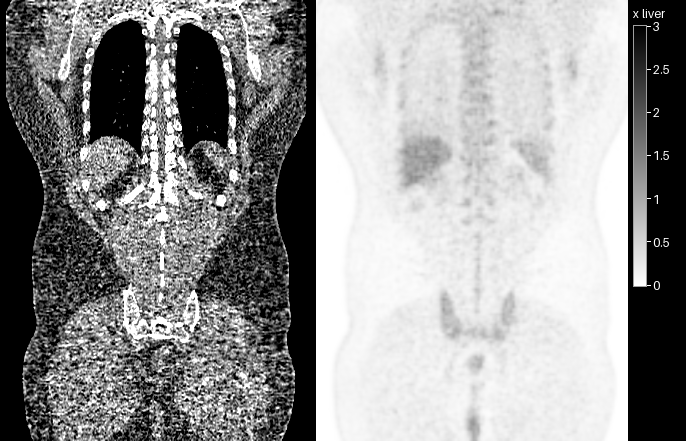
18F-FDG PET/CT, coronal view; CT on the left, PET in inverted gray scale on the right.
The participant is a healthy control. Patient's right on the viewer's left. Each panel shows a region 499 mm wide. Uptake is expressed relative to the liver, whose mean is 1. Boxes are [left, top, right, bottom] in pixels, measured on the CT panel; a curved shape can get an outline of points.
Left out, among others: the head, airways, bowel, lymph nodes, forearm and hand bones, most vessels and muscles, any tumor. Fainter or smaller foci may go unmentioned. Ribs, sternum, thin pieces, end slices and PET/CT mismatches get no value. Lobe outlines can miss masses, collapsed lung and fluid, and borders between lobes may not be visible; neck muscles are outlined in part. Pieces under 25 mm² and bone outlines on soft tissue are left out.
The plane lies in the back part of the trunk.
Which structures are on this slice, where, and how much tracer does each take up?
The liver is at [85, 138, 132, 189], mean uptake on this slice 1.1 times the whole liver's mean. The lower lobe of the left lung is at [175, 48, 228, 151], about 0.4 x liver. Lower lobe of the right lung, [90, 54, 144, 154], about 0.4 x liver. Upper lobe of the left lung, [178, 25, 221, 62], about 0.3 x liver. The upper lobe of the right lung is at [93, 22, 144, 66], about 0.3 x liver. The spleen is at [204, 145, 229, 173], about 0.8 x liver. Left paraspinal muscles [164, 190, 212, 320] and [166, 0, 180, 11]: about 0.2 x liver. The right paraspinal muscles are at [115, 211, 158, 320] and [140, 0, 154, 11], about 0.2 x liver. Left gluteus maximus, [175, 300, 263, 440], about 0.2 x liver. Right gluteus maximus [51, 297, 135, 440]: about 0.2 x liver. Left iliac bone [183, 290, 198, 330]: about 0.7 x liver. Right iliac bone, [122, 289, 139, 330], about 0.8 x liver. Sacrum [131, 316, 187, 342]: about 0.7 x liver. Left scapula outline 233,0 243,0 238,9 245,22 249,52 257,56 260,70 259,80 254,77 247,62 246,31 241,16 235,9 224,5: about 0.5 x liver. The right scapula is at outline 74,0 84,0 83,0 82,2 81,2 79,4 78,6 78,8 76,10 76,14 75,15 75,18 74,19 74,21 73,22 73,31 72,32 72,37 70,41 70,44 69,45 69,47 68,48 68,56 69,57 69,66 68,67 68,71 67,72 67,74 64,78 60,78 58,75 58,72 60,69 60,66 61,65 61,62 62,61 62,59 66,53 66,50 68,47 68,42 69,41 69,38 71,34 71,31 72,30 72,28 73,27 73,16 74,15 74,12 75,11 75,9 76,8 76,3. Vertebrae (parts of 17 levels), [154, 3, 166, 12] and [162, 10, 182, 24] and [140, 12, 157, 25] and [166, 23, 170, 37] and [147, 25, 154, 37] and [150, 44, 156, 58] and [164, 44, 168, 52] and [149, 60, 157, 74] and [162, 60, 168, 74] and [149, 76, 157, 90] and [161, 76, 168, 88] and [151, 92, 156, 103] and [163, 92, 168, 103] and [151, 107, 154, 116] and [166, 107, 170, 116] and [150, 123, 154, 131] and [167, 123, 171, 132] and [151, 136, 156, 148] and [165, 136, 173, 150] and [150, 152, 156, 169] and [165, 152, 174, 170] and [149, 173, 159, 200] and [164, 173, 176, 201] and [139, 193, 154, 207] and [171, 195, 177, 206] and [155, 207, 167, 220] and [147, 220, 151, 223] and [160, 229, 164, 244] and [159, 252, 163, 269] and [160, 274, 163, 286] and [159, 293, 161, 301], about 0.6 x liver. Right ribs at [108, 10, 137, 22] and [142, 29, 146, 34] and [92, 32, 99, 40] and [145, 42, 148, 47] and [86, 48, 93, 58] and [146, 57, 149, 63] and [83, 64, 90, 74] and [145, 73, 148, 81] and [82, 82, 89, 91] and [145, 88, 150, 99] and [82, 100, 88, 112] and [144, 104, 149, 113] and [142, 119, 149, 129] and [83, 122, 89, 134] and [142, 136, 148, 146] and [80, 148, 86, 160] and [141, 154, 147, 163] and [82, 180, 88, 191] and outline 140,185 142,185 143,188 131,200 127,201 126,203 121,203 122,199 128,196 132,190 and [96, 201, 104, 210]. Left ribs at [183, 12, 201, 18] and [173, 28, 178, 33] and [212, 31, 222, 39] and [171, 42, 176, 49] and [221, 45, 229, 56] and [169, 59, 173, 63] and [224, 63, 231, 71] and [169, 73, 174, 81] and [228, 79, 234, 88] and [171, 89, 174, 97] and [229, 97, 234, 106] and [172, 104, 177, 115] and [230, 116, 234, 129] and [172, 119, 181, 129] and [174, 136, 181, 146] and [229, 141, 235, 153] and [177, 157, 185, 167] and [230, 170, 236, 182] and [188, 190, 201, 197] and [218, 195, 225, 206].